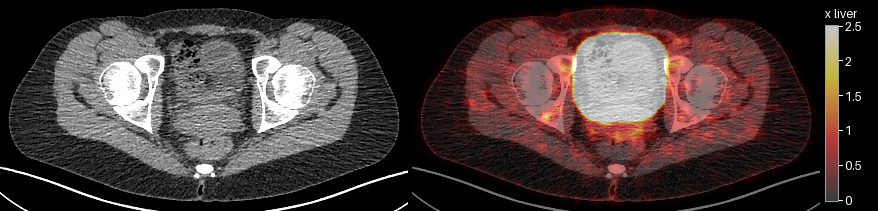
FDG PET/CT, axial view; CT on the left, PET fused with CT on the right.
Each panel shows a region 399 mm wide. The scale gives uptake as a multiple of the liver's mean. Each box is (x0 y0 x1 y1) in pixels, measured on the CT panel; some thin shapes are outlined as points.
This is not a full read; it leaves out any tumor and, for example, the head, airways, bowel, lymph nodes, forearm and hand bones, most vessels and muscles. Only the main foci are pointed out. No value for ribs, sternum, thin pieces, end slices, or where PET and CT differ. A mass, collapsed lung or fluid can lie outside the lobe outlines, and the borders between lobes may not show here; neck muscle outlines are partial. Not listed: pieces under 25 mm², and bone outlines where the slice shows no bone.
Pelvis.
Outlined structures:
Bladder: (201 40 243 84); peak above the display maximum of 2.5 x liver
Left femoral artery: (269 38 277 46)
Right femoral artery: (139 36 145 43)
Left external iliac or femoral vein: (259 39 269 52)
Right external iliac or femoral vein: (146 38 154 47)
Left gluteus maximus: outline 341,108 346,108 349,115 345,130 339,137 270,158 243,171 230,171 230,162 244,148 302,127; about 0.4 x liver
Right gluteus maximus: outline 62,105 114,122 169,151 180,162 183,171 172,174 114,144 72,134 59,120; about 0.3 x liver
Left gluteus medius: (327 68 351 112)
Right gluteus medius: (53 55 83 110); about 0.5 x liver
Left gluteus minimus: (313 58 332 107)
Right gluteus minimus: (78 75 105 107)
Left iliopsoas muscle: (275 33 303 60); about 0.5 x liver
Right iliopsoas muscle: (112 30 142 55); about 0.4 x liver
Left pelvic bone around the acetabulum: (254 56 299 132); about 0.8 x liver
Right pelvic bone around the acetabulum: (113 55 162 132); about 0.9 x liver
Coccyx or lowest sacrum: (195 164 214 177)
Left femur: (272 64 315 108); about 0.3 x liver
Right femur: (99 61 141 105); about 0.3 x liver
Increased uptake in or close to the bladder lies at (160 33 255 122); peak above the display maximum of 2.5 x liver. The bladder's area of uptake on PET is larger than its outline on the CT.